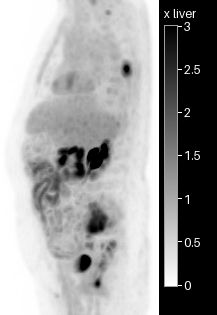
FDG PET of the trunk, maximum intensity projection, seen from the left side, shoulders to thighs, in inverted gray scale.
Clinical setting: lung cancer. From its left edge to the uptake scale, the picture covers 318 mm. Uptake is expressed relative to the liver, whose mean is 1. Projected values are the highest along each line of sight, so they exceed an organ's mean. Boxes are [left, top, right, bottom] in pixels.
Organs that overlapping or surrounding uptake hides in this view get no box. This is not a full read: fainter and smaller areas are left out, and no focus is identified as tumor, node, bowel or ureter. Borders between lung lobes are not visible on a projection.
Visible uptake, head to foot:
Heart: [47, 62, 106, 103]; peak uptake 1.6 times the liver's mean
Liver: [23, 89, 121, 173]; projected value about 1.1 x the liver's mean
Urinary bladder: [60, 252, 91, 275]; peak over 3 x liver, where the scale ends
Kidney region: [77, 132, 114, 185]; peak over 3 x liver, where the scale ends
Increased uptake at the level of the abdomen covers [56, 145, 84, 168] (peak over 3 x liver, where the scale ends). A focus of increased uptake lies at the level of the chest, at [120, 62, 131, 78]; peak over 3 x liver, where the scale ends. A focus of increased uptake lies at the level of the pelvis, at [85, 209, 107, 235]; peak over 3 x liver, where the scale ends.
Further increased uptake at [52, 177, 59, 190] and [93, 279, 100, 288] (brightest of these: peak over 3 x liver, where the scale ends) lies outside the named organs, though on this projection it may overlap them. There is also increased uptake at [62, 169, 69, 178] on this projection (peak uptake 2.2 times the liver's mean).